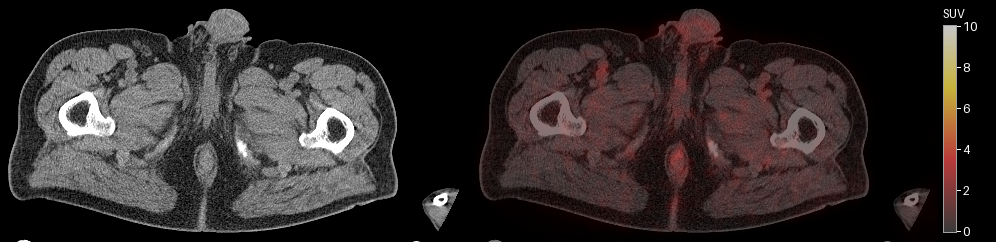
PET/CT with FDG, axial view; CT on the left, PET fused with CT on the right.
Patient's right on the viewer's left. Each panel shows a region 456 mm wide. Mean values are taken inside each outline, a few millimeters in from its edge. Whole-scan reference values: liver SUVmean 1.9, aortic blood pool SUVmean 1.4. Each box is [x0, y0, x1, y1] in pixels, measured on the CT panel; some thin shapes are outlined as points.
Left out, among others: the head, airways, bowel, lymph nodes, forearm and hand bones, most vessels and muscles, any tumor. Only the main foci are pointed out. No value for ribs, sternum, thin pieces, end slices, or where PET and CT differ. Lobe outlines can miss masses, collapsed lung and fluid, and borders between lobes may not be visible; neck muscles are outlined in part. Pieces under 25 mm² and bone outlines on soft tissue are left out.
Pelvic level.
Structures:
Left gluteus maximus: [237, 167, 366, 216]; SUVmean about 0.6
Right gluteus maximus: [43, 148, 174, 210]; SUVmean about 0.5
Left ischium: [237, 139, 246, 156]
Left femur: [299, 108, 354, 153]; SUVmean about 0.5
Right femur: [58, 91, 114, 136]; SUVmean about 0.7